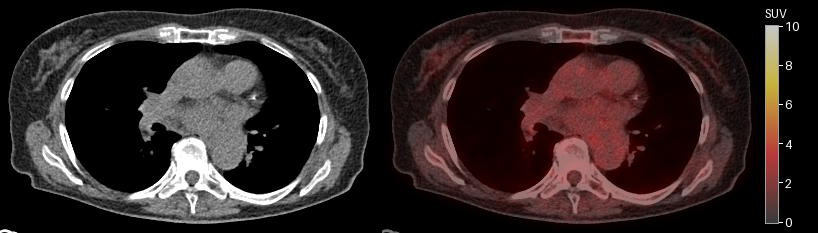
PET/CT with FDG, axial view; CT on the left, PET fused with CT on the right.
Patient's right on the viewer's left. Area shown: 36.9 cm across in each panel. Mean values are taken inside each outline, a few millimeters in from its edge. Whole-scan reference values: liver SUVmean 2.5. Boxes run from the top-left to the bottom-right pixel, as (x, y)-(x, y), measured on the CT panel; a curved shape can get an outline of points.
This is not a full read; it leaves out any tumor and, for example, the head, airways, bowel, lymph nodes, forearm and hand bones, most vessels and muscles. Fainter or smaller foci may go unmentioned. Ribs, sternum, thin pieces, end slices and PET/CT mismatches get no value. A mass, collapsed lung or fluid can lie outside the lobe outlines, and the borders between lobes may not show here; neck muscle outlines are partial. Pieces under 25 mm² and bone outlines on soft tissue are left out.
The slice passes through the chest.
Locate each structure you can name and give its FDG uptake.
| Structure | Location | Uptake |
|---|---|---|
| left lower lobe | (224, 139)-(304, 193) | SUVmean 0.8, well below the liver |
| right lower lobe | (78, 128)-(180, 192) | SUVmean 0.8, well below the liver |
| right middle lobe | (133, 108)-(140, 121) | - |
| left upper lobe | (216, 42)-(318, 161) | SUVmean 0.5, well below the liver |
| right upper lobe | (65, 42)-(200, 155) | SUVmean 0.4, well below the liver |
| left atrium | (184, 105)-(234, 132) | SUVmean 1.8, below the liver |
| aorta | (175, 63)-(215, 98) and (211, 143)-(241, 170) | SUVmean 1.8, below the liver |
| junction of the right ventricular outflow tract and the main pulmonary artery | (219, 60)-(257, 92) | SUVmean 1.7, below the liver |
| left deep back muscles | (198, 194)-(232, 213) | SUVmean 1.3 |
| right deep back muscles | (155, 194)-(187, 212) | SUVmean 1.2 |
| left scapula | (300, 161)-(330, 195) | - |
| right scapula | outline (45, 146) (61, 160) (64, 166) (81, 183) (74, 182) (58, 166) (45, 159) (42, 153) | - |
| sternum | (176, 28)-(212, 42) | - |
| vertebrae (parts of two levels) | (159, 139)-(226, 198) and (185, 193)-(197, 212) | SUVmean 1.6 |
| right ribs | (82, 43)-(109, 61) and (61, 80)-(72, 101) and (61, 125)-(81, 173) and outline (172, 164) (175, 169) (173, 176) (156, 193) (146, 197) (133, 198) (131, 196) (154, 185) | - |
| left ribs | (265, 42)-(292, 58) and (307, 73)-(320, 93) and (318, 117)-(326, 144) and outline (211, 166) (234, 188) (245, 193) (269, 194) (295, 184) (275, 201) (266, 204) (251, 202) (233, 198) (211, 176) | - |